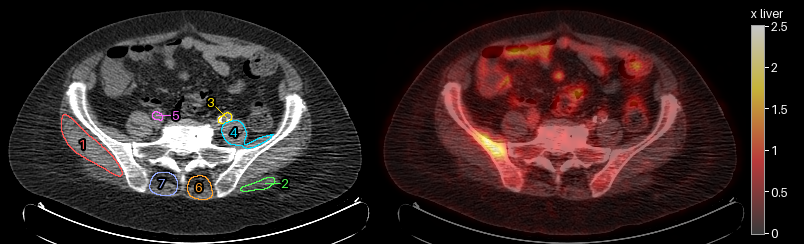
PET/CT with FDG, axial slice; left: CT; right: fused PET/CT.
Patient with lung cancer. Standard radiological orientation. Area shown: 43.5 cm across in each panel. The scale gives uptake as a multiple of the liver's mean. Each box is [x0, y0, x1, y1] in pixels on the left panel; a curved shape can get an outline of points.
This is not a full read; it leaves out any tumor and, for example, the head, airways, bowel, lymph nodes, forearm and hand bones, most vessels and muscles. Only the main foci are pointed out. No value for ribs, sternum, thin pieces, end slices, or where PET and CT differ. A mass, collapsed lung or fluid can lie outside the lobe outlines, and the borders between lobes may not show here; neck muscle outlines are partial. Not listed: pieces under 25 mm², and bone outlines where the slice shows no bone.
Pelvis.
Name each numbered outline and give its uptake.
1: right gluteus medius, mean uptake 0.3 times the liver's
2: left gluteus maximus
3: left iliac artery
4: left iliopsoas, mean uptake 0.3 times the liver's
5: right iliac artery
6: left deep back muscles, mean uptake 0.3 times the liver's
7: right deep back muscles, mean uptake 0.3 times the liver's
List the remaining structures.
Left iliac vein: [211, 123, 219, 131]
Right iliac vein: [153, 119, 160, 128]
Right gluteus maximus: outline 84,164 112,176 122,182 123,186 116,187 88,175 83,170
Left gluteus medius: outline 304,121 309,125 308,138 304,148 290,163 255,180 243,180 247,171 263,154 284,140; mean uptake 0.3 times the liver's
Right iliopsoas: [100, 112, 151, 141]; mean uptake 0.4 times the liver's
Left ilium: outline 294,94 304,107 294,128 260,153 243,171 232,190 218,196 215,184 233,163 236,153 262,145 279,131 286,117 286,98; mean uptake 0.7 times the liver's
Right ilium: outline 73,83 84,84 85,108 92,122 110,138 131,144 132,158 146,175 147,184 143,191 128,184 115,155 74,114 66,93; mean uptake 0.8 times the liver's outside the focus
Sacrum: [132, 126, 234, 171]; mean uptake 0.7 times the liver's
There is a focus of increased uptake in the right ilium (peak uptake 2.3 times the liver's mean), at [110, 139, 123, 152].